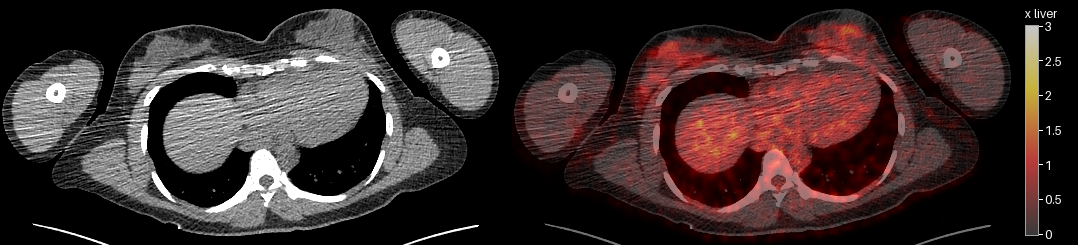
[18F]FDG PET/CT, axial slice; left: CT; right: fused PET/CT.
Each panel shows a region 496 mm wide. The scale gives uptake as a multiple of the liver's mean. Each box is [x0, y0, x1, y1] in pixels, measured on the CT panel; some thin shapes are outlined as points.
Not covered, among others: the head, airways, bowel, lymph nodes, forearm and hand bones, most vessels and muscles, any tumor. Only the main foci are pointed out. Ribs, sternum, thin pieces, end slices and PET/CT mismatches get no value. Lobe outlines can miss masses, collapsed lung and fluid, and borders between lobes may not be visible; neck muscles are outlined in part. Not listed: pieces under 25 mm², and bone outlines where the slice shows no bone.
Level of the lung bases and upper abdomen.
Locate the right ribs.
At [192, 66, 210, 71] and [144, 86, 159, 103] and [141, 124, 146, 151] and [152, 172, 173, 200] and outline 249,175 252,182 241,201 219,211 206,211 233,197 243,187.
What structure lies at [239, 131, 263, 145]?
Inferior vena cava, mean uptake 1.1 times the liver's.
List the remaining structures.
Left ribs: [324, 57, 336, 60] and [368, 74, 384, 90] and [386, 112, 391, 134] and [368, 151, 384, 182] and outline 281,173 284,173 286,179 303,192 321,197 334,197 335,195 345,195 345,197 333,202 296,197 281,181
Left humerus: [431, 47, 449, 67]; mean uptake 0.2 times the liver's
Right humerus: [46, 83, 65, 102]; mean uptake 0.3 times the liver's
Right middle lobe: [150, 73, 234, 105]; mean uptake 0.2 times the liver's
Left lower lobe: [288, 116, 386, 195]; mean uptake 0.3 times the liver's
Aorta: [278, 146, 300, 168]; mean uptake 0.9 times the liver's
Vertebrae (parts of two levels): [241, 149, 280, 199] and [284, 188, 296, 197] and [263, 194, 271, 202]; mean uptake 0.8 times the liver's
Left deep back muscles: [272, 192, 314, 216]; mean uptake 0.4 times the liver's
Right lower lobe: [147, 102, 249, 207]; mean uptake 0.3 times the liver's
Right deep back muscles: [229, 194, 263, 220]; mean uptake 0.3 times the liver's
Right ventricle: [257, 69, 337, 126]; mean uptake 0.8 times the liver's
Sternum: [245, 61, 283, 74]
Left ventricle: [303, 77, 360, 133]; mean uptake 0.8 times the liver's
Left upper lobe: [365, 80, 384, 118]
Right atrium: [246, 100, 270, 125]
Liver: [166, 97, 237, 168]; mean uptake on this slice 1.0 times the whole liver's mean
Myocardium: outline 345,71 356,74 367,87 367,102 359,116 345,133 334,139 314,145 300,142 288,126 295,107 321,83; mean uptake 0.6 times the liver's